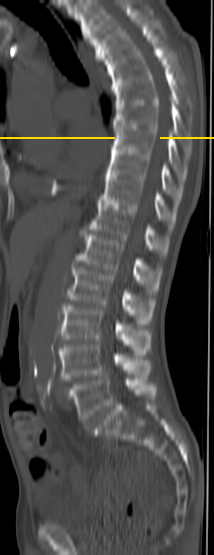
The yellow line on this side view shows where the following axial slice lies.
The slice is at T9.
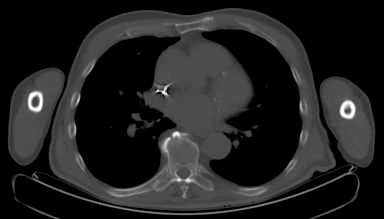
Axial CT, bone window.
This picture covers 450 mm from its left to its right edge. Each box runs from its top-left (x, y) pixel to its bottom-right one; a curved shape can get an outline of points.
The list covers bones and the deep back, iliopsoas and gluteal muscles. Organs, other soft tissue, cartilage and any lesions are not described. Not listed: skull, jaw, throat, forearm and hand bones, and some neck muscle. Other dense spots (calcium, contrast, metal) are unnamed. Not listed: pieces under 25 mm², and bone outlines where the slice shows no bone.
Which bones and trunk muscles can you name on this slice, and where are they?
Part of T8 at (181, 185) to (187, 197). The T9 vertebra is at (155, 136) to (212, 191). Left rib 4: (253, 29) to (276, 45). Left rib 5: (292, 68) to (300, 84). Left rib 6 at (300, 100) to (307, 114). The left rib 7 is at (299, 130) to (307, 144). Left rib 8 at (285, 159) to (296, 173). Left rib 9 at (236, 187) to (266, 195) and (199, 166) to (204, 172). Right rib 4: (112, 31) to (129, 41). Right rib 5 at (83, 61) to (94, 76). Right rib 6: (71, 93) to (79, 107). The right rib 7 is at (69, 123) to (75, 139). The right rib 8 is at (76, 154) to (85, 172). The right rib 9 is at outline (164, 166) (167, 169) (166, 174) (160, 177) (148, 191) (126, 196) (116, 196) (106, 191) (111, 188) (127, 190) (141, 186) (154, 178). The sternum is at (174, 19) to (207, 33). Left humerus: (340, 99) to (355, 119). The right humerus is at (28, 90) to (43, 112). The left paraspinal muscles are at (189, 186) to (221, 200). Right paraspinal muscles at (150, 186) to (179, 199).